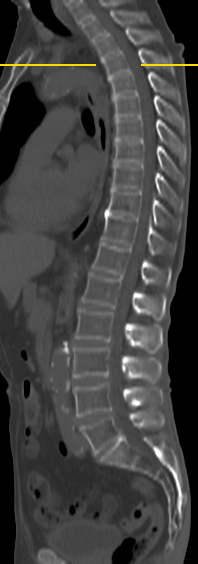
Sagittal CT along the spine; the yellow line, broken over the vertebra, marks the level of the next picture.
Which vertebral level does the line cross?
Level: T4.
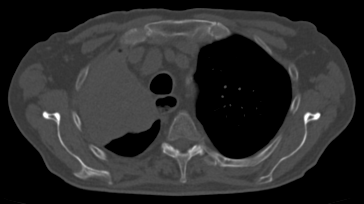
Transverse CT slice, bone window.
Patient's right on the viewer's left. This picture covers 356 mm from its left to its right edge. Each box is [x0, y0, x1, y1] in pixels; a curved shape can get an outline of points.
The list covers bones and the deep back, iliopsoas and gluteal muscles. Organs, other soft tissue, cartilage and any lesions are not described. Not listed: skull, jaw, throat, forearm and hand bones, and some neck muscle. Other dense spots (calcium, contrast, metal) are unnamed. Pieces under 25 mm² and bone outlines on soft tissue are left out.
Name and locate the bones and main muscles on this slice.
| Structure | Location |
|---|---|
| T4 vertebra | [168, 112, 198, 140] and outline 165,144 169,144 181,153 200,147 201,154 198,152 187,160 184,182 181,182 178,161 164,152 |
| part of T5 | [204, 156, 215, 165] |
| left 1st rib | [216, 30, 229, 38] |
| left 2nd rib | [255, 38, 271, 54] |
| left 3rd rib | [288, 66, 297, 80] |
| left 4th rib | [290, 95, 300, 114] |
| left 5th rib | outline 278,136 280,140 277,145 263,160 246,166 221,165 204,149 202,143 225,158 244,160 254,158 |
| right 1st rib | [121, 32, 137, 45] |
| right 2nd rib | [76, 67, 87, 89] |
| right 3rd rib | [73, 112, 81, 131] |
| right 4th rib | [90, 146, 106, 160] |
| sternum | [150, 20, 206, 36] |
| left scapula | outline 305,112 318,112 319,117 307,124 306,137 302,145 277,165 271,180 262,182 260,178 267,175 282,157 294,150 301,142 304,134 303,115 |
| right scapula | outline 44,111 59,113 60,136 67,148 87,165 108,171 109,179 99,175 79,177 75,174 80,165 61,144 56,124 43,117 |
| left deep back muscles | [188, 158, 215, 175] |
| right deep back muscles | [147, 158, 177, 179] |